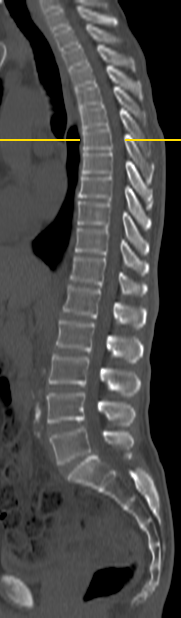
Sagittal CT along the spine; the yellow line, broken over the vertebra, marks the level of the next picture.
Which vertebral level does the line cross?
The slice is at T7.
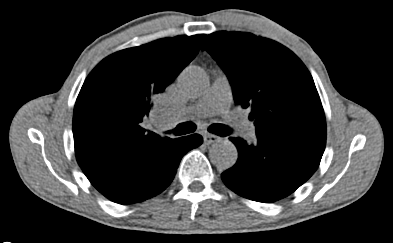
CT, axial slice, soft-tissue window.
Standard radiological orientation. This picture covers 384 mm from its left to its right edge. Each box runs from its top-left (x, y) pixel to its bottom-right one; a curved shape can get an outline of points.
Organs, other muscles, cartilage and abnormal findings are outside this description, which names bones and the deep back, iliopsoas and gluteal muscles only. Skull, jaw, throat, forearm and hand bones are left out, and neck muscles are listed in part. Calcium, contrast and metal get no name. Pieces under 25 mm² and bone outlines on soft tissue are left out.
On this slice:
- Part of T6: (191, 203) to (197, 218)
- T7 vertebra: (173, 151) to (226, 201)
- Left 4th rib: (313, 71) to (330, 118)
- Left 5th rib: (319, 149) to (332, 175)
- Left 6th rib: (293, 183) to (310, 202)
- Left 7th rib: (244, 200) to (278, 215)
- Right 4th rib: (68, 72) to (84, 105)
- Right 5th rib: (64, 131) to (73, 159)
- Right 6th rib: (74, 172) to (89, 191)
- Right 7th rib: (101, 202) to (132, 216)
- Sternum: (183, 21) to (214, 35)
- Left scapula: outline (360, 134) (365, 138) (363, 146) (350, 155) (349, 163) (337, 181) (314, 200) (317, 192) (324, 185) (331, 183) (345, 167) (351, 142)
- Right scapula: outline (30, 129) (41, 133) (43, 151) (52, 169) (59, 177) (73, 183) (77, 187) (76, 193) (50, 170) (41, 146) (33, 142) (28, 135)
- Left deep back muscles: (199, 202) to (241, 221)
- Right deep back muscles: (151, 200) to (189, 221)